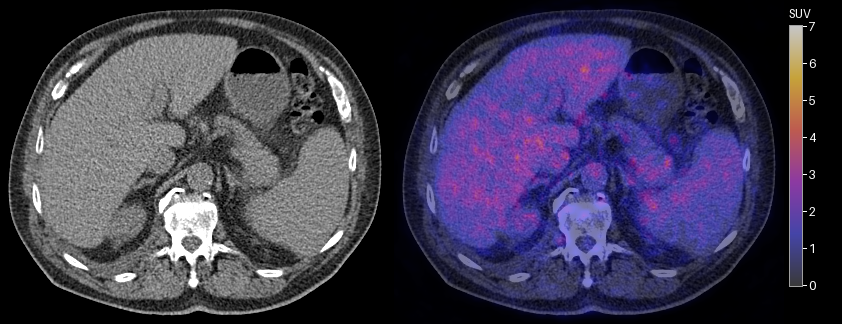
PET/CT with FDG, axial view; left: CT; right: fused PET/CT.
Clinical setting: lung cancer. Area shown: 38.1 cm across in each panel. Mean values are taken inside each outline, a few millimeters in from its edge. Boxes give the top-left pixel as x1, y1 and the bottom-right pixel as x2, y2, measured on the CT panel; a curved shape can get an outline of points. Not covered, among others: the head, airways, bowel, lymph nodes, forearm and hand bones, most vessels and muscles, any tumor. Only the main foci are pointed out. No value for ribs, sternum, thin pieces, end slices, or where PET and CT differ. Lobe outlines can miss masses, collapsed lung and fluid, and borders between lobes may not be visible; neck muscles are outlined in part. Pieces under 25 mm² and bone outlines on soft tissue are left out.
The slice passes through the abdomen.
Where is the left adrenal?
At x1=226 y1=167 x2=246 y2=197.
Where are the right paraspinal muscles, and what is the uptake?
At x1=118 y1=261 x2=186 y2=295; mean SUV 0.6.
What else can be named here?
Spleen: x1=244 y1=127 x2=348 y2=257; mean SUV 1.6
Left ribs: x1=340 y1=102 x2=350 y2=121 and x1=349 y1=150 x2=354 y2=171 and x1=320 y1=232 x2=342 y2=252 and x1=257 y1=270 x2=280 y2=275
Stomach with its contents: x1=224 y1=47 x2=290 y2=135; mean SUV 0.8
IVC: x1=146 y1=152 x2=174 y2=174; mean SUV 2.2
Pancreas: outline 220,115 239,121 259,142 260,148 276,158 279,169 276,180 264,183 250,174 249,167 235,151 234,133 215,125 215,118; mean SUV 1.8
Right adrenal: x1=132 y1=175 x2=157 y2=191
Left paraspinal muscles: x1=200 y1=258 x2=268 y2=295; mean SUV 0.6
Aorta: x1=187 y1=164 x2=213 y2=191; mean SUV 1.8
Right ribs: x1=52 y1=87 x2=59 y2=97 and x1=37 y1=129 x2=42 y2=152 and x1=33 y1=186 x2=40 y2=214 and x1=64 y1=255 x2=88 y2=269 and x1=117 y1=273 x2=136 y2=282
Portal or splenic vein: x1=147 y1=89 x2=166 y2=117
Liver: x1=40 y1=33 x2=237 y2=246; mean SUV 2.0
Vertebrae (parts of three levels): x1=159 y1=189 x2=180 y2=207 and x1=164 y1=204 x2=217 y2=263 and x1=190 y1=280 x2=195 y2=285; mean SUV 1.0
Right kidney: x1=112 y1=206 x2=145 y2=237; mean SUV 2.1